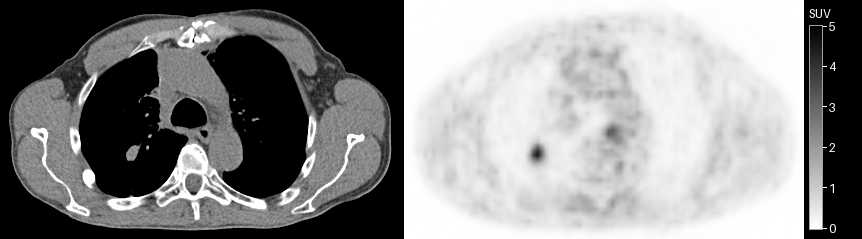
[18F]FDG PET/CT, axial view; CT on the left, PET in inverted gray scale on the right.
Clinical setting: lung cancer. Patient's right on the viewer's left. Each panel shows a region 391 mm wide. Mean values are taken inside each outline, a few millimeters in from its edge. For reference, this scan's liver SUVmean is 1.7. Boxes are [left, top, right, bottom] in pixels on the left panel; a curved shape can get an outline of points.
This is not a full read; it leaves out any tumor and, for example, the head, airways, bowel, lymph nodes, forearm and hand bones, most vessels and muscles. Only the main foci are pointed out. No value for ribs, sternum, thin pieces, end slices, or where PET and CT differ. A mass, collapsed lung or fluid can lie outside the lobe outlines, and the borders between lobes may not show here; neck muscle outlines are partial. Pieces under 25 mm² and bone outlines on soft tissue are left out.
Thoracic level.
The left lower lobe is at [224, 157, 300, 196], SUVmean about 0.4, well below the liver. Left upper lobe [211, 38, 307, 168]: SUVmean about 0.3, well below the liver. Right upper lobe [80, 50, 186, 196]: SUVmean about 0.4, well below the liver. Aorta [168, 55, 227, 106] and [208, 126, 243, 171]: SUVmean about 1.0, below the liver. Left deep back muscles [200, 200, 233, 219]: SUVmean about 1.2. Right deep back muscles, [154, 200, 190, 220], SUVmean about 1.3. Left scapula at outline 349,134 362,135 363,139 351,147 342,172 314,197 312,210 293,211 337,175 345,160. Right scapula at outline 33,128 46,130 46,165 69,189 74,201 88,210 88,214 67,207 70,202 69,193 43,164 43,144 32,135. The sternum is at [178, 22, 211, 48]. Vertebrae (parts of two levels), [180, 144, 210, 173] and outline 179,155 185,167 199,172 191,171 184,177 184,186 190,195 195,197 199,193 204,175 211,186 229,198 229,203 219,202 205,194 196,199 176,197 160,206 157,198 179,182 and [191, 201, 198, 219], SUVmean about 1.0. Right ribs at [132, 40, 152, 54] and [80, 76, 95, 103] and [71, 129, 79, 152] and [83, 170, 93, 185] and [162, 170, 177, 187] and [154, 189, 162, 196] and [108, 196, 144, 208]. The left ribs are at [308, 117, 315, 146] and [302, 155, 313, 176] and outline 213,170 233,190 263,201 263,205 250,206 231,199 212,183 210,174 and [279, 189, 298, 203].
There is a focus of increased uptake in the right lung field, in or next to the right upper lobe (peak SUV 4.5 in this picture), at [127, 146, 138, 160]. There is a focus of increased uptake in the chest, near the midline, next to the aorta (peak SUV 3.1 in this picture), at [203, 127, 212, 136].